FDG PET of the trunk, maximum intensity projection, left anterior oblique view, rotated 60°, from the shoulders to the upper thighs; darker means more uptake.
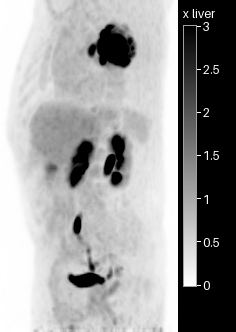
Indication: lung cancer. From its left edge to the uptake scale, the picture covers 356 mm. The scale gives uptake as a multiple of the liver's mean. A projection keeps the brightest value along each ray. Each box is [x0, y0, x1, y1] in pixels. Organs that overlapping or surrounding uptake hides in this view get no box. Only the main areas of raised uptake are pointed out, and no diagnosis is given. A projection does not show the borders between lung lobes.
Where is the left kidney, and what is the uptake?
At [100, 126, 133, 190]; peak over 3 x liver, where the scale ends.
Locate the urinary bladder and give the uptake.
At [65, 271, 112, 287]; peak over 3 x liver, where the scale ends.
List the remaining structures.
Liver: [26, 100, 107, 180]; projected value about 1.1 x the liver's mean
Right kidney: [61, 131, 98, 192]; peak over 3 x liver, where the scale ends
Spleen: [117, 105, 151, 150]; projected value about 0.7 x the liver's mean
Heart: [51, 69, 109, 112]; peak uptake 1.0 times the liver's mean
An area of increased uptake lies in the chest, left of the midline, covering [86, 21, 136, 67]; peak over 3 x liver, where the scale ends.
Further increased uptake at [71, 214, 82, 235] and [87, 259, 95, 271] (brightest of these: peak over 3 x liver, where the scale ends) lies outside the named organs, though on this projection it may overlap them.